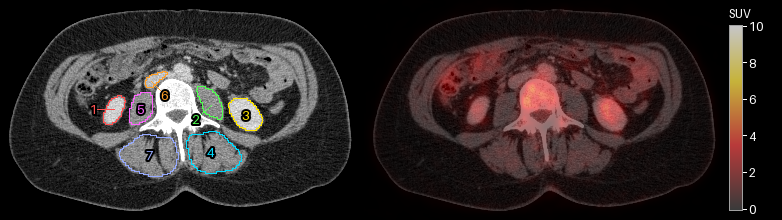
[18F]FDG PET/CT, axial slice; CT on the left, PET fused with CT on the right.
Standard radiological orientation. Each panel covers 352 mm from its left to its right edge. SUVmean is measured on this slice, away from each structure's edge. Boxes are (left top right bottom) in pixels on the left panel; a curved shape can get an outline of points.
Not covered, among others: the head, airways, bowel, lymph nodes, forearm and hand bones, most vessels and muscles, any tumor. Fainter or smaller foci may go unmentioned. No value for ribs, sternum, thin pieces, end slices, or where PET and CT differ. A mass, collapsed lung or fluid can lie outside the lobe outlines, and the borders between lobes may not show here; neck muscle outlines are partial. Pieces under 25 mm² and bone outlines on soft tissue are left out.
Abdomen.
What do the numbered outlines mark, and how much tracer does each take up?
1: right kidney, SUVmean about 2.3
2: left psoas, SUVmean about 0.6
3: left kidney, SUVmean about 3.0
4: left deep back muscles, SUVmean about 0.7
5: right psoas, SUVmean about 0.6
6: inferior vena cava
7: right deep back muscles, SUVmean about 0.7
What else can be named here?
Aorta: (174 63 187 73)
Vertebra: outline 169,78 190,86 196,110 218,123 218,127 196,125 195,130 186,124 181,129 182,159 179,137 172,125 166,125 164,131 161,128 140,130 156,116 157,88; SUVmean about 3.5